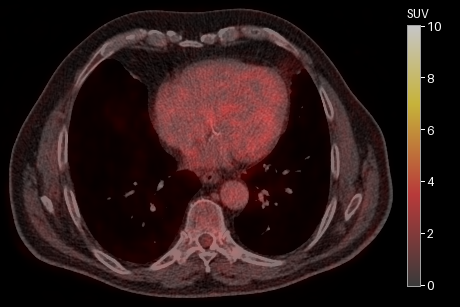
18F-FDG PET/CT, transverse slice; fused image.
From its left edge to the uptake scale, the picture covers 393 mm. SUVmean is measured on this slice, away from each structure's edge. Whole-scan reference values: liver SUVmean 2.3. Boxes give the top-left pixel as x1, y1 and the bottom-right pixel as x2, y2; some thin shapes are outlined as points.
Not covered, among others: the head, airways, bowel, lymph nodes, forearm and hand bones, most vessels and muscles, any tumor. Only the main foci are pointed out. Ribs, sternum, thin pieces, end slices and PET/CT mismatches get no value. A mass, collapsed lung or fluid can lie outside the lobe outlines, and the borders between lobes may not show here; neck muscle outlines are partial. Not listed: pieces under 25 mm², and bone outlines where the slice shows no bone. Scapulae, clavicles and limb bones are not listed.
Chest.
Anatomy and uptake:
Left lower lobe: x1=235 y1=128 x2=329 y2=254; SUVmean 0.4, well below the liver
Right lower lobe: x1=71 y1=144 x2=200 y2=263; SUVmean 0.4, well below the liver
Right middle lobe: x1=68 y1=61 x2=158 y2=166; SUVmean 0.4, well below the liver
Left upper lobe: x1=278 y1=70 x2=326 y2=144; SUVmean 0.4, well below the liver
Myocardium: outline 259,67 280,72 289,87 291,103 278,140 264,154 245,160 238,153 263,141 278,120 282,104 282,87 278,79 264,74 251,81 237,106 217,122 215,129 211,129 210,116 236,82; SUVmean 2.2, similar to the liver
Left atrium: x1=191 y1=133 x2=237 y2=166; SUVmean 1.8, below the liver
Right atrium: x1=153 y1=82 x2=207 y2=149; SUVmean 1.8, below the liver
Left ventricle: x1=215 y1=75 x2=281 y2=152; SUVmean 2.2, similar to the liver
Right ventricle: x1=178 y1=58 x2=258 y2=118; SUVmean 1.7, below the liver
Aorta: x1=221 y1=181 x2=249 y2=209; SUVmean 2.1, similar to the liver
Left deep back muscles: x1=213 y1=258 x2=260 y2=278; SUVmean 1.0
Right deep back muscles: x1=159 y1=258 x2=201 y2=280; SUVmean 0.8
Sternum: x1=180 y1=41 x2=198 y2=45
Vertebrae (parts of two levels): x1=178 y1=198 x2=235 y2=263 and x1=199 y1=252 x2=217 y2=264; SUVmean 1.6
Right ribs: outline 113,38 118,41 114,51 99,61 80,84 76,84 94,55 and x1=59 y1=128 x2=66 y2=169 and x1=65 y1=188 x2=81 y2=229 and outline 183,231 187,238 174,261 161,268 151,268 151,265 176,246 and x1=93 y1=250 x2=130 y2=274
Left ribs: x1=268 y1=30 x2=297 y2=52 and x1=319 y1=87 x2=332 y2=120 and x1=332 y1=145 x2=338 y2=177 and outline 332,201 335,201 335,206 331,220 317,241 311,248 307,249 308,245 312,243 318,234 322,219 328,205 and outline 226,231 231,240 243,250 281,263 262,265 238,258 224,239